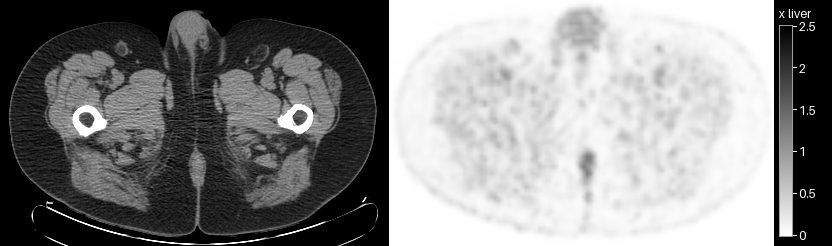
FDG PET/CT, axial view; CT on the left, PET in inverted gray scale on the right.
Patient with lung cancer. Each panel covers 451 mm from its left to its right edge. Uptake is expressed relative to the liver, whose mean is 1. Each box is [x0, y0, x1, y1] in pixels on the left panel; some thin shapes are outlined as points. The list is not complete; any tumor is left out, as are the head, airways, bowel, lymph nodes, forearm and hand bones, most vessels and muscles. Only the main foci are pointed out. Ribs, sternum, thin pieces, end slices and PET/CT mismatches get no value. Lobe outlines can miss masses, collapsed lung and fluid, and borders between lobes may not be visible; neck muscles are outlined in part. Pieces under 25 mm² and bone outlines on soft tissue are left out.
Upper thighs.
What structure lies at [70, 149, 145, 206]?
Right gluteus maximus, mean uptake 0.3 times the liver's.
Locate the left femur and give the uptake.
At [277, 104, 312, 133]; mean uptake 0.2 times the liver's.
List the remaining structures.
Left gluteus maximus: [253, 150, 308, 202]; mean uptake 0.3 times the liver's
Right femur: [72, 105, 107, 136]; mean uptake 0.3 times the liver's